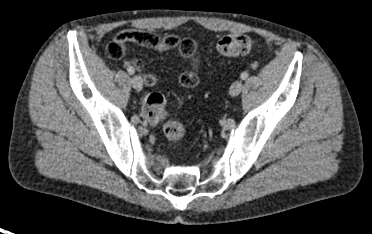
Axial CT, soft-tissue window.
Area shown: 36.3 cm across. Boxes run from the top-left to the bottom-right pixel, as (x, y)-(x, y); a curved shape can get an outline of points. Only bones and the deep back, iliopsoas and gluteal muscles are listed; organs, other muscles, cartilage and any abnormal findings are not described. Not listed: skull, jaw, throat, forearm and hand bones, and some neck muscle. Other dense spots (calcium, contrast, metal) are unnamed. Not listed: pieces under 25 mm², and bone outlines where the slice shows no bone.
Pelvis.
Left ilium: outline (297, 51) (302, 54) (302, 59) (293, 104) (277, 120) (250, 167) (239, 178) (232, 179) (235, 131) (244, 117) (278, 89). Right ilium at outline (69, 31) (76, 31) (83, 65) (97, 92) (116, 106) (127, 120) (133, 156) (128, 172) (123, 172) (107, 152) (91, 113) (72, 87). Sacrum: outline (131, 128) (139, 140) (143, 165) (155, 180) (162, 179) (164, 171) (172, 166) (196, 166) (198, 182) (210, 179) (233, 137) (233, 149) (228, 156) (231, 181) (222, 192) (213, 196) (195, 196) (183, 209) (178, 209) (160, 193) (138, 187) (132, 178) (134, 146). Left deep back muscles at (198, 200)-(207, 206). Left gluteus maximus at (226, 140)-(337, 204). The right gluteus maximus is at outline (38, 131) (59, 137) (104, 170) (125, 177) (139, 194) (139, 201) (47, 173) (38, 162). Left gluteus medius at outline (318, 65) (324, 66) (333, 80) (339, 106) (336, 130) (324, 138) (271, 155) (272, 145) (314, 105). Right gluteus medius at outline (46, 51) (53, 54) (51, 84) (57, 98) (100, 140) (102, 152) (89, 152) (62, 133) (44, 129) (35, 121) (31, 110) (32, 85) (38, 60). Left gluteus minimus: outline (306, 60) (317, 63) (310, 104) (293, 122) (278, 127) (278, 120) (294, 104) (300, 92) (301, 70). The right gluteus minimus is at outline (60, 43) (65, 43) (68, 81) (90, 114) (91, 124) (84, 122) (69, 107) (58, 90) (54, 60). Left iliopsoas: (241, 45)-(294, 109). The right iliopsoas is at (81, 45)-(128, 104).